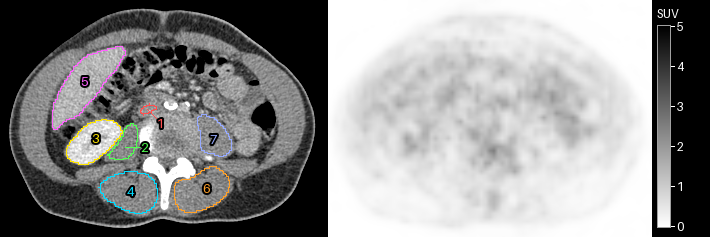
[18F]FDG PET/CT, axial slice; CT on the left, PET in inverted gray scale on the right.
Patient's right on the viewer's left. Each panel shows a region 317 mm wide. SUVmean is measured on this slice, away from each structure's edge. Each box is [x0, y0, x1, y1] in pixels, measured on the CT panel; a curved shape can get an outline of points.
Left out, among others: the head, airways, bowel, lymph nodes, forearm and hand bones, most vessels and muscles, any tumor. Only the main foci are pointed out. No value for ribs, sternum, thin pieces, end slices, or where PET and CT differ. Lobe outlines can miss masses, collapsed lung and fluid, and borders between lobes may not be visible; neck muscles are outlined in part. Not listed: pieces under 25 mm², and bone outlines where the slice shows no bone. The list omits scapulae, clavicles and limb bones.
Abdominal level.
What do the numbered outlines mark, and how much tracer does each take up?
1: IVC
2: right psoas muscle, mean SUV 0.6
3: right kidney
4: right paraspinal muscles, mean SUV 0.5
5: liver, mean SUV 1.1
6: left paraspinal muscles, mean SUV 0.4
7: left psoas muscle, mean SUV 0.6
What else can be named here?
Right iliac artery: [164, 100, 176, 109]
Vertebrae (parts of two levels): [139, 128, 149, 147] and [205, 156, 212, 160] and [142, 158, 157, 170] and [178, 158, 195, 175] and outline 153,162 163,168 165,175 178,165 189,175 176,177 170,182 167,206 164,209 161,207 161,182 157,175 147,170; mean SUV 1.0